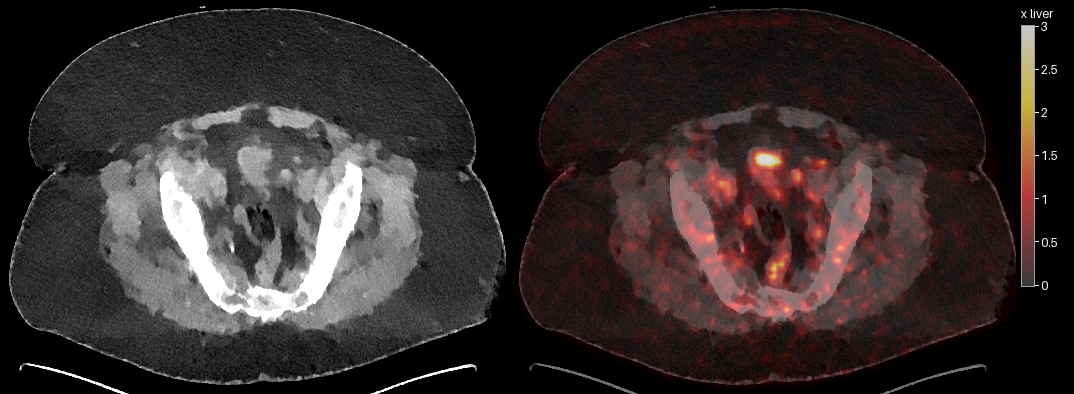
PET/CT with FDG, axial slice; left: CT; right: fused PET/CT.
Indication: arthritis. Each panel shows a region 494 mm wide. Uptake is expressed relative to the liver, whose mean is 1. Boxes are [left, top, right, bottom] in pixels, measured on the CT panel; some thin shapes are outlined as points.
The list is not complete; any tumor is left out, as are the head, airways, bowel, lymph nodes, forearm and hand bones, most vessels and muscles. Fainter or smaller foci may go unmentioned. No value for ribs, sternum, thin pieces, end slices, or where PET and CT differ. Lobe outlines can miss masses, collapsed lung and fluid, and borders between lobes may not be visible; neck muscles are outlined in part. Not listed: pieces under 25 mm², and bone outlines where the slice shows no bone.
The slice passes through the pelvis.
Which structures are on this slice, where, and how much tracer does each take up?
[{"structure": "urinary bladder", "location": "[238, 145, 272, 188]", "uptake": "peak above 3 times the liver's mean, the top of the scale"}, {"structure": "left iliac artery", "location": "[308, 167, 316, 185]"}, {"structure": "right external iliac or femoral artery", "location": "[195, 157, 208, 171]"}, {"structure": "left iliac vein", "location": "[298, 172, 313, 202]"}, {"structure": "right iliac vein", "location": "[206, 167, 227, 200]", "uptake": "mean uptake 1.0 times the liver's"}, {"structure": "left gluteus maximus", "location": "[311, 255, 413, 323]", "uptake": "mean uptake 0.2 times the liver's"}, {"structure": "right gluteus maximus", "location": "[112, 255, 227, 329]", "uptake": "mean uptake 0.2 times the liver's"}, {"structure": "left gluteus medius", "location": "[351, 172, 414, 260]", "uptake": "mean uptake 0.2 times the liver's"}, {"structure": "right gluteus medius", "location": "[106, 180, 181, 265]", "uptake": "mean uptake 0.3 times the liver's"}, {"structure": "left gluteus minimus", "location": "[359, 169, 381, 232]", "uptake": "mean uptake 0.1 times the liver's"}, {"structure": "right gluteus minimus", "location": "[138, 175, 170, 240]", "uptake": "mean uptake 0.2 times the liver's"}, {"structure": "left iliopsoas", "location": "[314, 146, 364, 205]", "uptake": "mean uptake 0.2 times the liver's"}, {"structure": "right iliopsoas", "location": "[158, 152, 205, 202]", "uptake": "mean uptake 0.3 times the liver's"}, {"structure": "left ilium", "location": "[312, 165, 361, 302]", "uptake": "mean uptake 0.4 times the liver's"}, {"structure": "right ilium", "location": "outline 166,173 171,174 177,190 191,197 199,208 205,259 219,280 212,299 164,221 160,179", "uptake": "mean uptake 0.5 times the liver's"}, {"structure": "sacrum", "location": "[216, 275, 312, 320]", "uptake": "mean uptake 0.6 times the liver's"}]
On PET there is increased uptake at [246, 154, 269, 165], in or next to the urinary bladder (peak above 3 times the liver's mean, the top of the scale).